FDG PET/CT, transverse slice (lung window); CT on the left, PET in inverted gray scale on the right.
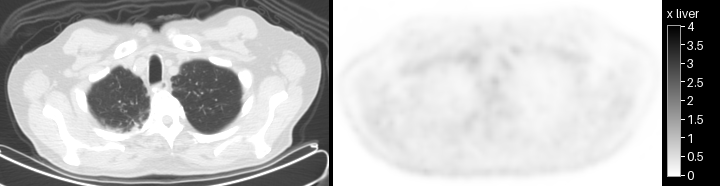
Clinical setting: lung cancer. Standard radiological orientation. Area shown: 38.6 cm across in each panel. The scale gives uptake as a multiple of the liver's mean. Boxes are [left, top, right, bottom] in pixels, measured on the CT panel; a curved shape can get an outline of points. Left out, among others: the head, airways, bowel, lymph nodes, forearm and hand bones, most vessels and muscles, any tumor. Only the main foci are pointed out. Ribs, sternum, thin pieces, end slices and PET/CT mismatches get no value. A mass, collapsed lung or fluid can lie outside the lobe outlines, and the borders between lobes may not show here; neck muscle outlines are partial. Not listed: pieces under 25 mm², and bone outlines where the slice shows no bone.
Chest.
The upper lobe of the left lung is at [171, 59, 243, 134], about 0.2 x liver. The upper lobe of the right lung is at [86, 65, 149, 132], about 0.2 x liver. Left lobe of the thyroid: [155, 46, 166, 51]. The right lobe of the thyroid is at [143, 46, 154, 55]. The left paraspinal muscles are at [175, 132, 194, 150], about 0.3 x liver. The right paraspinal muscles are at [141, 134, 167, 151], about 0.3 x liver. The left clavicle is at [175, 36, 201, 51], about 0.3 x liver. Right clavicle at [113, 42, 134, 58]. The left scapula is at outline 282,90 287,95 275,107 272,121 266,130 265,140 270,147 266,153 258,156 253,141 224,146 215,152 216,147 227,139 256,132 268,116 270,97, about 0.3 x liver. The right scapula is at outline 46,104 56,107 69,132 90,147 114,142 123,149 93,151 78,147 75,150 78,163 66,162 63,158 66,149 58,126 43,113, about 0.4 x liver. Vertebrae (parts of two levels), [151, 92, 178, 112] and [145, 110, 181, 145], about 0.5 x liver. Right ribs: [90, 69, 108, 81] and [77, 93, 86, 111] and outline 152,114 157,120 155,125 123,139 112,140 100,135 96,130 113,134 129,134 134,130 140,130. Left ribs: [208, 54, 230, 66] and [239, 72, 250, 88] and [242, 98, 251, 115] and [180, 108, 184, 118] and [196, 129, 234, 141].